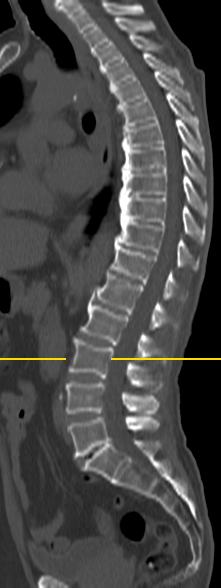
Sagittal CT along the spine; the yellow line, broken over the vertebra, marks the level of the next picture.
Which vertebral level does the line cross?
Level: L3.
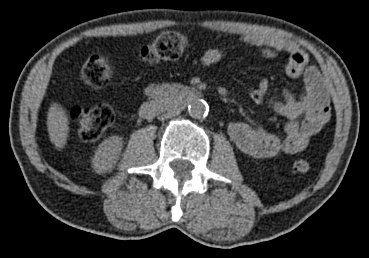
Transverse CT slice, soft-tissue window.
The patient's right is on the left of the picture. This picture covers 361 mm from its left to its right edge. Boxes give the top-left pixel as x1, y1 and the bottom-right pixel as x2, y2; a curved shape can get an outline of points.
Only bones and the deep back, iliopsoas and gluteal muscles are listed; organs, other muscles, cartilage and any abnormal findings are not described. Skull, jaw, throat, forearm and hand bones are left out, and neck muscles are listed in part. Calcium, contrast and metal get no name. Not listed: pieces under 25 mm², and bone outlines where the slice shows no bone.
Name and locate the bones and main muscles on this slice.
[{"structure": "part of L2", "location": "x1=171 y1=200 x2=181 y2=221 and x1=183 y1=180 x2=197 y2=193 and x1=165 y1=175 x2=176 y2=191"}, {"structure": "L3", "location": "outline 182,120 204,131 208,140 205,167 230,182 208,179 207,188 200,191 192,176 195,165 185,158 174,158 167,163 173,173 166,174 159,187 154,187 154,180 148,173 129,173 129,169 156,163 160,158 165,129 169,123"}, {"structure": "left paraspinal muscles", "location": "x1=185 y1=186 x2=250 y2=234"}, {"structure": "right paraspinal muscles", "location": "x1=108 y1=178 x2=169 y2=226"}, {"structure": "left psoas muscle", "location": "x1=211 y1=135 x2=238 y2=176"}, {"structure": "right psoas muscle", "location": "x1=122 y1=127 x2=155 y2=165"}]